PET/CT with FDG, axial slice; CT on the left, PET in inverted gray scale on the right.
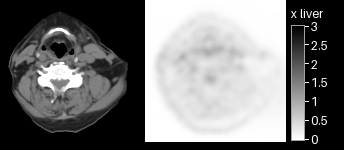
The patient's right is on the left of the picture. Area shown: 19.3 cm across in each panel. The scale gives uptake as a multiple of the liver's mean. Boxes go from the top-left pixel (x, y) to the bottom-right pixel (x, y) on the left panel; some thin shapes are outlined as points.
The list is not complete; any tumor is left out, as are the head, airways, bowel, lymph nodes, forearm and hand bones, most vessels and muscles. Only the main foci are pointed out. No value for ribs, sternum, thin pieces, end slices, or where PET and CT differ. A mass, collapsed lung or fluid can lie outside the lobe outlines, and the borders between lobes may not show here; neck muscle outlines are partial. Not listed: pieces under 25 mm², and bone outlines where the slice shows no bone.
Middle of the neck.
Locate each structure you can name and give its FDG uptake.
The left deep back muscles (part) are at (68, 91) to (84, 108). Cervical vertebra (38, 64) to (83, 89): mean uptake 0.5 times the liver's.